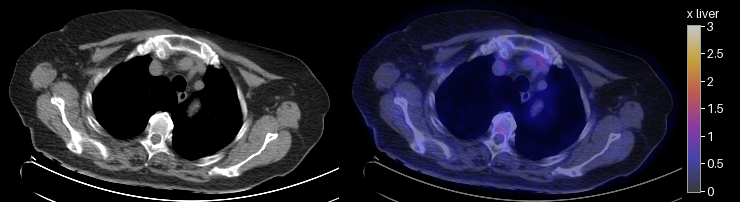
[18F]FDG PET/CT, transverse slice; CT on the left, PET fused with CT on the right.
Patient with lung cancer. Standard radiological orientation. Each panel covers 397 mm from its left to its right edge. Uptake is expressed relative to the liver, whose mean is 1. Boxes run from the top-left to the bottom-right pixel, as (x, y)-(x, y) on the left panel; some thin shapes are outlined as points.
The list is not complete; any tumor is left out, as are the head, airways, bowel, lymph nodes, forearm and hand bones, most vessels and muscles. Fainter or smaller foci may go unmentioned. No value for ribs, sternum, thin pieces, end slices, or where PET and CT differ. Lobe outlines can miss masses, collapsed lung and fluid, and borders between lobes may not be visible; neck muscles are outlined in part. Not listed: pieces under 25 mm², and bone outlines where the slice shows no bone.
The slice passes through the chest.
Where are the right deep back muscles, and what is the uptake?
At (123, 146)-(146, 163); mean uptake 0.3 times the liver's.
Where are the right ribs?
At (127, 48)-(142, 60) and (95, 71)-(107, 83) and (87, 93)-(91, 106) and (89, 117)-(99, 132).
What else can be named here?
Left upper lobe: (173, 67)-(241, 158); mean uptake 0.3 times the liver's
Right upper lobe: (92, 58)-(176, 139); mean uptake 0.2 times the liver's
Right clavicle: (155, 46)-(164, 57)
Left ribs: (209, 54)-(218, 64) and (236, 82)-(246, 114) and (236, 124)-(245, 140) and (167, 134)-(171, 140) and (197, 153)-(221, 165)
Vertebrae (parts of two levels): (153, 113)-(172, 128) and (140, 121)-(169, 156)
Sternum: (155, 34)-(205, 54)
Right scapula: outline (54, 96) (63, 100) (68, 122) (76, 130) (99, 142) (106, 155) (91, 141) (82, 141) (80, 151) (69, 148) (70, 133) (63, 122) (60, 109) (51, 101)
Left deep back muscles: (152, 153)-(172, 168); mean uptake 0.4 times the liver's
Left lower lobe: (173, 142)-(191, 159)
Left scapula: outline (268, 133) (275, 133) (276, 137) (268, 141) (259, 153) (243, 163) (238, 174) (227, 175) (210, 172) (214, 167) (226, 168) (238, 164) (256, 153) (262, 147)